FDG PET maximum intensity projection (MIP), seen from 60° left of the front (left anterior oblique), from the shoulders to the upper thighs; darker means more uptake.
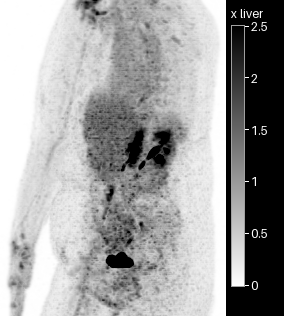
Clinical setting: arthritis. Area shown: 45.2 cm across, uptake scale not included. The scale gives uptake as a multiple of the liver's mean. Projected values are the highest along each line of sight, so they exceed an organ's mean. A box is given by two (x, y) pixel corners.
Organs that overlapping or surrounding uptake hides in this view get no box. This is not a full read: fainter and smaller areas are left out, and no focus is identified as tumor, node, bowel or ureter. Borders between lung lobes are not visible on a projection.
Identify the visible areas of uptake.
[{"structure": "liver", "location": "(79, 89)-(153, 194)", "uptake": "projected value about 1.4 x the liver's mean"}, {"structure": "left kidney", "location": "(138, 125)-(177, 182)", "uptake": "peak over 2.5 x liver, where the scale ends"}, {"structure": "right kidney", "location": "(113, 132)-(147, 185)", "uptake": "peak over 2.5 x liver, where the scale ends"}, {"structure": "urinary bladder", "location": "(103, 249)-(137, 274)", "uptake": "peak over 2.5 x liver, where the scale ends"}]
Increased uptake in or next to an arm or hand covers (78, 0)-(108, 16) (peak over 2.5 x liver, where the scale ends). A focus of increased uptake lies at the level of the lower neck or upper chest, 14 cm right of the midline, at (87, 14)-(97, 23); peak uptake 1.9 times the liver's mean.
Further increased uptake at (105, 185)-(114, 201) and (125, 237)-(133, 246) (brightest of these: peak over 2.5 x liver, where the scale ends) lies outside the named organs, though on this projection it may overlap them.